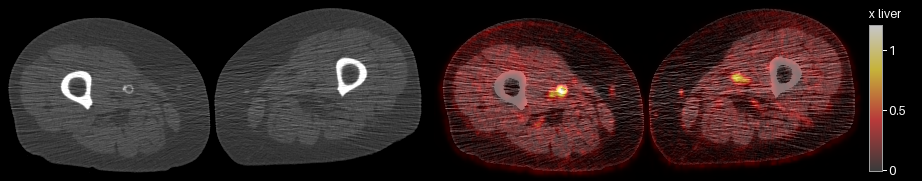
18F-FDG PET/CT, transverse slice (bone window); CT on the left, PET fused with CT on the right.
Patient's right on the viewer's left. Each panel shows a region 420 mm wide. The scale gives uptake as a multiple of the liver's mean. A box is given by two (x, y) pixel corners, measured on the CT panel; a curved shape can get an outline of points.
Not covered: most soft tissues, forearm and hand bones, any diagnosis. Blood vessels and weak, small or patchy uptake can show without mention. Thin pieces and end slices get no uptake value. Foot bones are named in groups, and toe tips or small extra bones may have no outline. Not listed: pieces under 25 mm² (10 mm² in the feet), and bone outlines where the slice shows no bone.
Thighs.
The left femur is at (335, 57)-(367, 96), mean uptake 0.1 times the liver's. Right femur (60, 70)-(92, 109): mean uptake 0.1 times the liver's.